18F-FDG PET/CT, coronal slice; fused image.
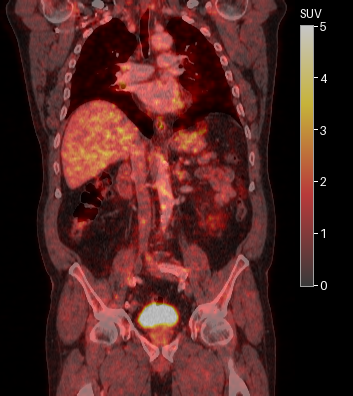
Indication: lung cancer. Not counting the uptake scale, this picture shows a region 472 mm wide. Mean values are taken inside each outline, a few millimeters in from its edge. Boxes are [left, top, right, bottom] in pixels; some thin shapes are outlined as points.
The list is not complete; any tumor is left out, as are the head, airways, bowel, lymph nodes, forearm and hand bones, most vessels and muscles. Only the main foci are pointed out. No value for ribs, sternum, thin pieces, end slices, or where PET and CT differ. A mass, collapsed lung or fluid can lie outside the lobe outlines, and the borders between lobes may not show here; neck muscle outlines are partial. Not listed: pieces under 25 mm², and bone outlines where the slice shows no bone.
The plane lies in the middle of the trunk.
Structures:
Left adrenal gland: [175, 165, 189, 179]
Urinary bladder: [139, 306, 177, 327]; peak over SUV 5, where the scale ends
Liver: [61, 101, 137, 189]; SUVmean about 2.1
Left lower lobe: [173, 92, 238, 130]; SUVmean about 0.5
Right lower lobe: outline 76,90 83,90 84,92 105,90 115,94 128,94 132,99 136,112 144,114 150,120 152,131 150,136 148,138 145,136 141,129 117,104 106,98 89,98 75,106 68,113 71,92; SUVmean about 0.5
Right middle lobe: [71, 79, 114, 91] and [115, 92, 123, 93]
Left upper lobe: [167, 19, 232, 108]; SUVmean about 0.6
Right upper lobe: [72, 19, 134, 85]; SUVmean about 0.5
Pancreas: [192, 154, 214, 164]; SUVmean about 1.3
Stomach: [170, 131, 205, 153]; SUVmean about 2.0
Left atrium: [137, 79, 177, 112]; SUVmean about 1.5
Aorta: [155, 154, 172, 228] and [151, 34, 171, 48]; SUVmean about 1.8
Left iliac artery: [158, 263, 187, 277]; SUVmean about 1.6
Right iliac artery: [129, 276, 135, 286] and [125, 302, 128, 307]
Left iliac vein: outline 148,259 154,263 161,272 167,272 174,276 175,279 166,279 165,277 159,277 158,275 151,273 147,269 and [184, 283, 191, 296]; SUVmean about 1.3
Right common iliac vein: [133, 257, 142, 273]
Right iliac vein: [129, 300, 136, 311]
Inferior vena cava: [129, 137, 150, 250]; SUVmean about 1.5
Portal and splenic vein: [184, 160, 190, 164]
Pulmonary artery: [122, 64, 152, 80] and [157, 54, 174, 67]; SUVmean about 1.3
Left gluteus medius: [241, 270, 259, 322]; SUVmean about 0.9
Right gluteus medius: [56, 283, 73, 331]; SUVmean about 1.0
Left gluteus minimus: [231, 278, 244, 326]; SUVmean about 0.9
Right gluteus minimus: [72, 278, 86, 320]; SUVmean about 0.9
Left iliopsoas: [183, 244, 234, 303] and [222, 353, 231, 363]; SUVmean about 1.0
Right iliopsoas: [84, 251, 132, 309] and [88, 349, 102, 365]; SUVmean about 1.0
Left ilium and acetabulum: outline 238,255 243,255 248,264 238,272 233,282 230,296 226,302 226,314 224,316 211,316 201,326 199,324 196,328 195,337 192,337 188,333 192,312 199,304 212,302 219,294 234,267; SUVmean about 1.2
Left pubic bone: [161, 338, 177, 361]; SUVmean about 1.3
Right hip bone: outline 73,263 78,263 86,281 107,308 111,310 120,308 123,310 138,333 145,340 156,345 158,349 157,356 150,361 150,357 134,333 128,339 123,339 118,327 115,329 108,322 101,322 96,318 82,283 68,271; SUVmean about 1.3
Left clavicle: [187, 0, 197, 8]
Right clavicle: [93, 0, 101, 8]
Left femur: [200, 315, 232, 346] and [228, 358, 248, 395]; SUVmean about 0.7
Right femur: [89, 321, 117, 344] and [76, 383, 92, 395]; SUVmean about 0.6
Left humerus: [215, 0, 247, 20]; SUVmean about 0.6
Right humerus: [41, 0, 72, 23]; SUVmean about 0.7
Left scapula: [206, 2, 210, 7]
Right ribs: [100, 17, 111, 23] and [82, 28, 91, 37] and [74, 45, 80, 53] and [68, 60, 74, 67] and [65, 73, 70, 82] and [64, 88, 69, 100] and [60, 107, 66, 119] and [53, 135, 59, 147] and [53, 163, 58, 174] and [56, 188, 60, 196]
Left ribs: [182, 17, 193, 23] and [200, 28, 208, 35] and [214, 43, 219, 50] and [220, 56, 226, 65] and [225, 71, 231, 80] and [232, 86, 238, 97] and [237, 105, 243, 115] and [244, 126, 250, 138] and [249, 152, 252, 164] and [249, 182, 254, 190]